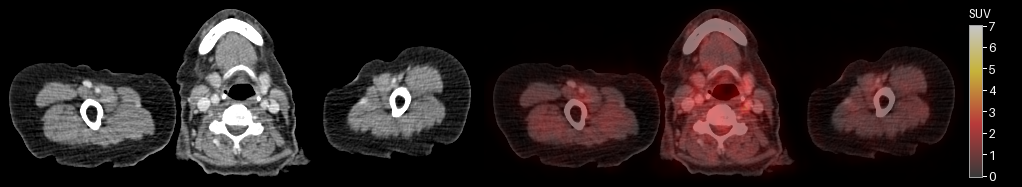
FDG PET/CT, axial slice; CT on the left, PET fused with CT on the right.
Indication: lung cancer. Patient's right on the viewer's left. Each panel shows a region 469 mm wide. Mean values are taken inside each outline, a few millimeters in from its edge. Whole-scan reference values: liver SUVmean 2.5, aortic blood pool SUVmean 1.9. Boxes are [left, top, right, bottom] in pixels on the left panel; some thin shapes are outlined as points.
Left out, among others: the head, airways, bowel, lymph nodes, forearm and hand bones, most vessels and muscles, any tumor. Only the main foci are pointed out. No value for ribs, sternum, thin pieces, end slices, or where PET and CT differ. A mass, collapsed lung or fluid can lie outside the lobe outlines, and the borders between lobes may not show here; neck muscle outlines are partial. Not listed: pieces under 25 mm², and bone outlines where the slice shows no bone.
Level of the middle cervical spine.
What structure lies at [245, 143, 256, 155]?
Left deep back muscles (part).
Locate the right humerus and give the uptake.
At [80, 99, 102, 129]; SUVmean about 0.8.
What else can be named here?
Left humerus: [390, 87, 410, 117]; SUVmean about 0.8
Cervical vertebrae (parts of two levels): [227, 105, 246, 116] and outline 226,111 236,122 243,120 249,113 251,121 260,123 262,130 257,134 245,135 236,147 235,142 224,132 210,128 213,121 223,120